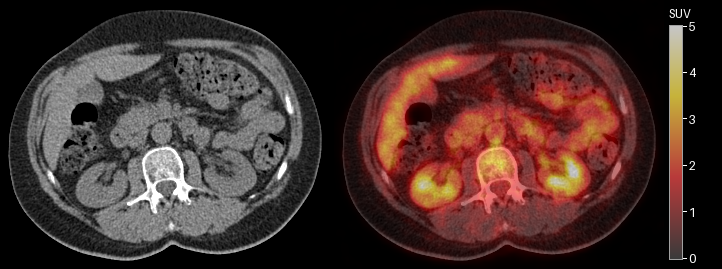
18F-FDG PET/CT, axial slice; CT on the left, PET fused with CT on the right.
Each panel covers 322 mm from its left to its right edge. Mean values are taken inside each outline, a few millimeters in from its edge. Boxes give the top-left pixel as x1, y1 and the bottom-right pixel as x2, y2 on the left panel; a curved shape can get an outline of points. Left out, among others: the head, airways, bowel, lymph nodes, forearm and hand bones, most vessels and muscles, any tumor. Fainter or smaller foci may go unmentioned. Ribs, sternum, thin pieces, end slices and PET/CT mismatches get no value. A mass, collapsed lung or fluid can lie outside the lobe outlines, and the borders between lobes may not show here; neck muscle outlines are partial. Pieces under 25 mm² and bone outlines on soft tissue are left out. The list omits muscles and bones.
The slice passes through the abdomen.
Gallbladder, x1=78 y1=81 x2=103 y2=103, SUVmean about 1.8. Left kidney, x1=203 y1=150 x2=256 y2=195, SUVmean about 3.4. Right kidney x1=75 y1=163 x2=126 y2=206: SUVmean about 3.2. The liver is at outline 112,55 160,57 143,71 113,82 95,77 93,82 77,90 79,100 69,115 71,132 60,149 56,168 50,169 43,151 44,129 49,117 47,98 69,70, SUVmean about 2.4. Pancreas x1=120 y1=104 x2=163 y2=129: SUVmean about 2.1. Aorta x1=151 y1=123 x2=171 y2=143: SUVmean about 2.2. The inferior vena cava is at x1=129 y1=130 x2=146 y2=146.
Increased uptake in or close to the left kidney lies at x1=217 y1=178 x2=230 y2=184 and x1=234 y1=162 x2=244 y2=177; brightest of these: peak over SUV 5, where the scale ends. Increased uptake in or close to the right kidney lies at x1=85 y1=181 x2=96 y2=188; peak SUV 4.9 in this picture.